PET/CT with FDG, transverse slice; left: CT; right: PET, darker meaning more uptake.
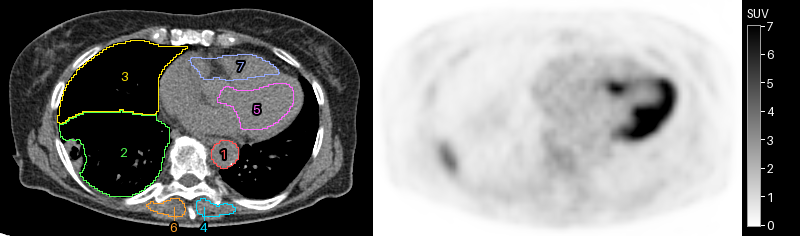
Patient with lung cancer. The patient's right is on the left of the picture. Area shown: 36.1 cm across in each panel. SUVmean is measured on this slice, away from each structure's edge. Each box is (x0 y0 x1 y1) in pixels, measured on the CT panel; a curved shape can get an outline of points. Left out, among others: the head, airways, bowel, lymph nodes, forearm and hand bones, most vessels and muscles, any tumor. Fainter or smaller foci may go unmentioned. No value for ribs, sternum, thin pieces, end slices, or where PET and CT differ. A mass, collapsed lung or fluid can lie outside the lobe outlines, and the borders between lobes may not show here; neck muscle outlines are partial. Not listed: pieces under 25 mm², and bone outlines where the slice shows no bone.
Thoracic level.
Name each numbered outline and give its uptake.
1: aorta, mean SUV 1.7
2: lower lobe of the right lung, mean SUV 0.9
3: middle lobe of the right lung, mean SUV 0.5
4: left paraspinal muscles, mean SUV 1.3
5: left ventricle, mean SUV 3.8
6: right paraspinal muscles, mean SUV 1.2
7: right ventricle, mean SUV 1.8
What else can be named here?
Lower lobe of the left lung: (220 137 310 197); mean SUV 1.0
Upper lobe of the left lung: (277 78 318 149); mean SUV 0.9
Heart muscle: outline 279,74 293,78 301,87 302,105 298,114 275,136 261,140 243,136 242,130 262,130 278,123 293,106 294,90 286,82 237,89 228,85 228,81; mean SUV 6.0
Left atrium: (182 104 241 133); mean SUV 1.9
Right atrium: (159 60 201 114); mean SUV 1.8
Sternum: (174 31 204 44)
Vertebrae (parts of two levels): (156 138 221 203) and (188 206 195 217); mean SUV 2.2
Right ribs: (73 49 98 68) and (51 83 64 108) and (57 140 92 193) and (128 180 162 203)
Left ribs: (274 49 298 66) and (313 83 322 103) and (313 129 322 157) and (234 195 284 208)
A focus of increased uptake lies in the chest, right of the midline, next to a right rib and the lower lobe of the right lung, at (71 151 81 167); SUV up to 4.0 here.